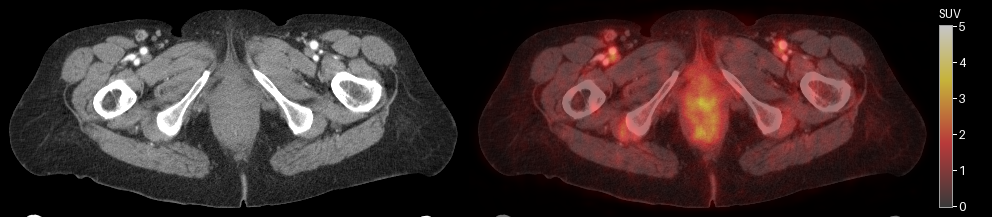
18F-FDG PET/CT, axial slice; CT on the left, PET fused with CT on the right.
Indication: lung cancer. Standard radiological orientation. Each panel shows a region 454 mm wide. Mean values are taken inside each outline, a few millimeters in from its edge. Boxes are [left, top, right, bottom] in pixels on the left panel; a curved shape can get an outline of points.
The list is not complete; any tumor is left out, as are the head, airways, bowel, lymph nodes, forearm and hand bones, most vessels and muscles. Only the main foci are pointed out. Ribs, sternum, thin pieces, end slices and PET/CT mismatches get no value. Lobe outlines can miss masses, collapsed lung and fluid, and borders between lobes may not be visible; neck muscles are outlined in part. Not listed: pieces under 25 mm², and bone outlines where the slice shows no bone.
The slice passes through the pelvis.
Left gluteus maximus [274, 117, 383, 174]: mean SUV 0.7. The right gluteus maximus is at [88, 126, 207, 176], mean SUV 0.7. Left iliopsoas muscle, [324, 57, 341, 74], mean SUV 1.0. The right iliopsoas muscle is at [122, 72, 133, 82]. The left ischiopubic ramus and ischium are at outline 253,69 263,73 288,101 310,110 312,122 309,128 296,134 290,128 284,110 256,79, mean SUV 0.9. Right ischiopubic ramus and ischium outline 205,72 209,72 209,76 187,104 178,131 170,136 165,134 157,125 157,115 183,100: mean SUV 1.1. The left femur is at [331, 72, 381, 112], mean SUV 0.9. Right femur [93, 80, 136, 118]: mean SUV 0.7.